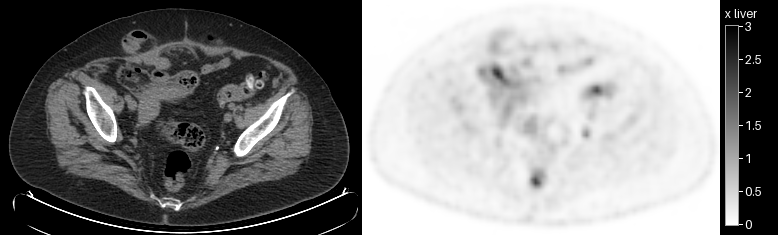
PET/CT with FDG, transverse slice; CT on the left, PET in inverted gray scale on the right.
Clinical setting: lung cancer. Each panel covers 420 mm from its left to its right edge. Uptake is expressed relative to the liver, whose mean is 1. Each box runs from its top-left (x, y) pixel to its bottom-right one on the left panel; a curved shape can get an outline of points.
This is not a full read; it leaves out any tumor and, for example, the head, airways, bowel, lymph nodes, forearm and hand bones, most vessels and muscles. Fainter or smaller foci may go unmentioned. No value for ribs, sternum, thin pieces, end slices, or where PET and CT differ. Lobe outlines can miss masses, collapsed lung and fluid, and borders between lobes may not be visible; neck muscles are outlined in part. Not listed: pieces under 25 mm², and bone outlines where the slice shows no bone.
Pelvis.
Structures:
Left external iliac artery: (228, 103) to (233, 109)
Right external iliac artery: (125, 94) to (130, 101)
Left external iliac vein: (224, 112) to (231, 122)
Right external iliac vein: (128, 99) to (136, 111)
Left gluteus maximus: (206, 161) to (295, 200); mean uptake 0.2 times the liver's
Right gluteus maximus: outline (56, 140) (126, 170) (146, 192) (148, 198) (139, 198) (100, 179) (70, 171) (57, 158); mean uptake 0.3 times the liver's
Left gluteus medius: (248, 105) to (309, 161); mean uptake 0.2 times the liver's
Right gluteus medius: (48, 92) to (82, 145); mean uptake 0.3 times the liver's
Left gluteus minimus: outline (292, 98) (297, 99) (300, 105) (286, 127) (262, 145) (254, 147) (275, 126) (285, 103); mean uptake 0.3 times the liver's
Right gluteus minimus: outline (70, 86) (76, 89) (82, 111) (95, 128) (98, 137) (89, 134) (71, 112) (66, 98) (66, 91); mean uptake 0.3 times the liver's
Left iliopsoas: outline (277, 91) (280, 98) (256, 120) (245, 127) (237, 124) (231, 111) (234, 106) (251, 107); mean uptake 0.3 times the liver's
Right iliopsoas: outline (81, 75) (111, 88) (121, 98) (121, 107) (113, 111) (94, 89) (80, 81); mean uptake 0.3 times the liver's
Left ilium: outline (287, 94) (289, 95) (273, 128) (248, 152) (237, 155) (235, 145) (239, 137); mean uptake 0.5 times the liver's
Right ilium: (84, 87) to (116, 142); mean uptake 0.5 times the liver's
Coccyx or lowest sacrum: (151, 195) to (181, 209)
There is increased uptake outside the named organs at (132, 70) to (139, 77) (peak uptake 2.4 times the liver's mean).